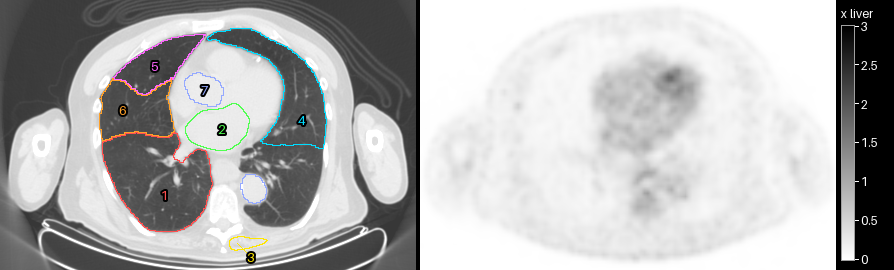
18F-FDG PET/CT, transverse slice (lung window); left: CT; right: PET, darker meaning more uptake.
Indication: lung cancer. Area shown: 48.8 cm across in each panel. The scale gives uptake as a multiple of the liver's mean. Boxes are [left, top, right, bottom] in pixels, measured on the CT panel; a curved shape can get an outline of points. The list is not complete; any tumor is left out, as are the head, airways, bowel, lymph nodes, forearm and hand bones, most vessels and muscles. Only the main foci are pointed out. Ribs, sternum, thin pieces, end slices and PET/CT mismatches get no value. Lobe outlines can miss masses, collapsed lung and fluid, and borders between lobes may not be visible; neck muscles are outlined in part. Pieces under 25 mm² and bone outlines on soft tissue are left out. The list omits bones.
Thoracic level.
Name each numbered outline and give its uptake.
1: right lower lobe, mean uptake 0.2 times the liver's
2: left atrium, mean uptake 0.7 times the liver's
3: left deep back muscles, mean uptake 0.3 times the liver's
4: left upper lobe, mean uptake 0.1 times the liver's
5: right upper lobe, mean uptake 0.1 times the liver's
6: right middle lobe, mean uptake 0.1 times the liver's
7: aorta, mean uptake 0.7 times the liver's
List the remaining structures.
Left lower lobe: [239, 141, 323, 226]; mean uptake 0.2 times the liver's
Myocardium: [230, 67, 280, 125]; mean uptake 1.0 times the liver's
Right atrium: [169, 83, 191, 115]; mean uptake 0.7 times the liver's
Left ventricle: [229, 82, 267, 117]
Right ventricle: [208, 49, 247, 81]; mean uptake 0.6 times the liver's
Right deep back muscles: [188, 237, 218, 249]